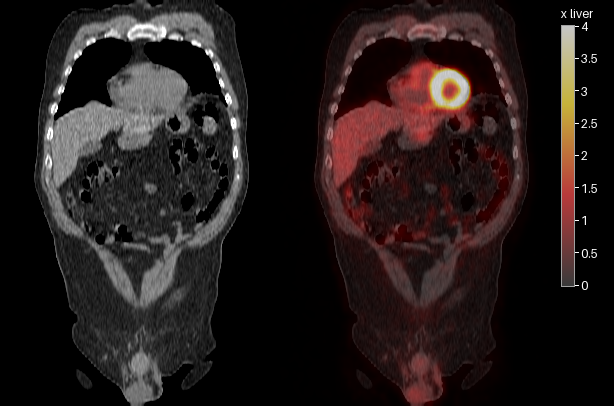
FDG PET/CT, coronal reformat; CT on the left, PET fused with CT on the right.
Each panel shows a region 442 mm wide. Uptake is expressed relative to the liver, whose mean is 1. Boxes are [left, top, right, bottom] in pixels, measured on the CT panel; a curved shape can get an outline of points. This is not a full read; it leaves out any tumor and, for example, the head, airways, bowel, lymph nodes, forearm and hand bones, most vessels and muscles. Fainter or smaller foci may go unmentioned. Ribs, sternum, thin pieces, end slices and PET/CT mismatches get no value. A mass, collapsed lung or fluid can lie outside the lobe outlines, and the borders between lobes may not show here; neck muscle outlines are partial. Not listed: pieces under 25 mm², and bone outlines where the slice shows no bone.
The plane lies in the front part of the trunk.
Outlined structures:
- Gallbladder: [81, 141, 101, 155]; about 0.6 x liver
- Liver: outline 90,100 103,103 108,109 125,109 126,112 131,112 132,116 166,116 166,118 162,118 159,124 153,127 152,130 148,130 147,133 124,133 122,127 111,127 105,136 99,137 99,140 89,140 88,143 80,147 80,155 77,156 74,171 59,186 55,186 53,180 53,156 51,155 55,122 61,116 65,116 70,109 82,109; here 0.9 times the whole liver's mean
- Middle lobe of the right lung: [54, 72, 113, 118]; about 0.2 x liver
- Upper lobe of the left lung: [144, 41, 223, 99]; about 0.2 x liver
- Upper lobe of the right lung: [71, 37, 130, 74]; about 0.1 x liver
- Stomach with its contents: [118, 134, 151, 149] and [164, 112, 189, 133]; about 0.5 x liver
- Heart muscle: [147, 69, 187, 111]; about 3.6 x liver
- Right atrium: [110, 78, 118, 102]
- Left ventricle: [156, 75, 181, 105]; about 2.2 x liver
- Right ventricle: [119, 62, 155, 115]; about 1.1 x liver
- Sternum: [127, 25, 159, 40]
- Right ribs: [87, 37, 94, 46] and [75, 50, 80, 58] and [65, 66, 71, 74] and [59, 87, 63, 93] and [52, 106, 56, 111] and [48, 128, 52, 140] and [45, 156, 51, 165]
- Left ribs: [177, 34, 181, 40] and [192, 41, 200, 46] and [206, 50, 212, 55] and [214, 62, 219, 71] and [219, 78, 223, 86] and [225, 94, 230, 105] and [231, 119, 235, 127] and [234, 147, 237, 158]